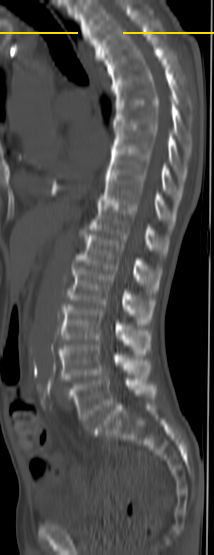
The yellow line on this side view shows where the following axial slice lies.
The line runs through the body of T4.
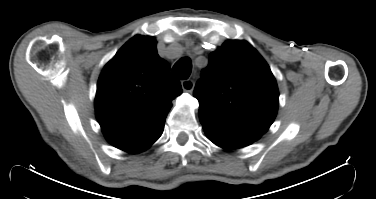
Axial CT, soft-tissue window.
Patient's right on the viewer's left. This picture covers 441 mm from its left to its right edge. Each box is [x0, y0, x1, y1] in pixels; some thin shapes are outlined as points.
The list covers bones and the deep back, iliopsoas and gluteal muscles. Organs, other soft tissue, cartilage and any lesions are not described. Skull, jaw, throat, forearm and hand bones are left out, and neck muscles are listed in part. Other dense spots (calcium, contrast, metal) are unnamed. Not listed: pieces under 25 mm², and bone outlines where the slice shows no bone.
| Structure | Location |
|---|---|
| part of T3 | [181, 94, 193, 99] |
| T4 vertebra | [168, 101, 197, 131] and [180, 152, 186, 163] |
| part of T5 | outline 171,130 177,131 175,137 177,145 184,146 191,134 206,148 208,154 205,155 196,149 159,152 158,149 170,140 |
| left 1st rib | [235, 33, 255, 46] |
| left 2nd rib | [271, 66, 281, 80] |
| left 3rd rib | [279, 95, 284, 106] |
| left 4th rib | [270, 122, 279, 133] |
| left 5th rib | [239, 144, 262, 158] and [195, 127, 219, 152] |
| right 1st rib | [141, 27, 152, 35] |
| right 2nd rib | [99, 50, 115, 66] |
| right 3rd rib | [90, 85, 95, 100] |
| right 4th rib | [91, 120, 99, 132] |
| right 5th rib | [103, 146, 122, 158] and [154, 127, 168, 147] |
| sternum | [162, 17, 221, 36] |
| left clavicle | [211, 35, 218, 39] |
| right clavicle | [164, 31, 172, 41] |
| left humerus | [324, 60, 347, 85] |
| right humerus | [26, 36, 64, 79] |
| left scapula | outline 293,122 298,124 295,135 290,139 285,138 276,143 265,153 257,167 254,170 251,169 250,167 259,160 268,147 |
| right scapula | outline 63,101 74,105 86,136 101,162 109,167 108,172 102,170 90,144 81,132 72,128 and [52, 70, 68, 87] |
| left deep back muscles | [188, 152, 207, 166] |
| right deep back muscles | [151, 152, 179, 168] |